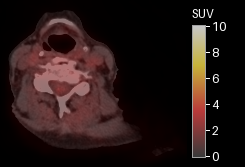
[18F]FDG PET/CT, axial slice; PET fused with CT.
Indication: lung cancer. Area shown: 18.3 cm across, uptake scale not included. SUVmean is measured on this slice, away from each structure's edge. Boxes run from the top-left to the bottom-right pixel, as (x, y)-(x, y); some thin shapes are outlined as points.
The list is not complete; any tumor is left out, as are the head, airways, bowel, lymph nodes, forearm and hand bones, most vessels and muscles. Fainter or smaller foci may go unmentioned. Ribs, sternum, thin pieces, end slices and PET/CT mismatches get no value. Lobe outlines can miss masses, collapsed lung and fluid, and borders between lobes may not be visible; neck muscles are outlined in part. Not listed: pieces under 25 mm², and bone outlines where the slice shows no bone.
The slice passes through the middle of the neck.
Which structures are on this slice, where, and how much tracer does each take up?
[{"structure": "left deep back muscles (part)", "location": "(72, 107)-(89, 126)"}, {"structure": "cervical vertebrae (parts of three levels)", "location": "(53, 58)-(65, 61) and (33, 61)-(91, 92) and outline (81, 82) (88, 84) (88, 91) (85, 94) (78, 94) (73, 91) (65, 101) (68, 111) (64, 111) (62, 117) (59, 117) (58, 98) (68, 95)", "uptake": "SUVmean about 1.6"}]